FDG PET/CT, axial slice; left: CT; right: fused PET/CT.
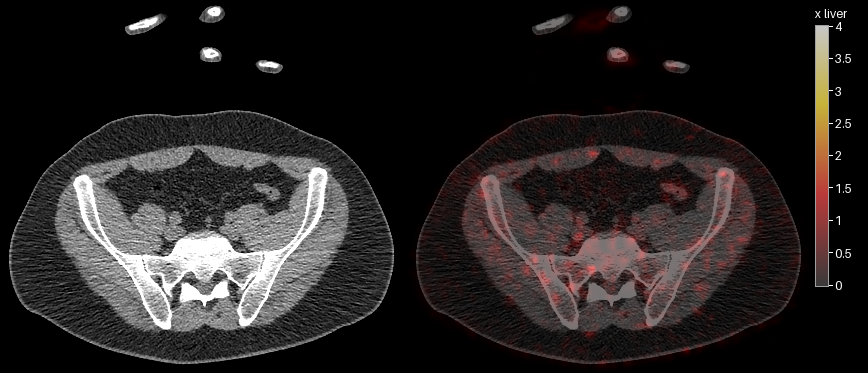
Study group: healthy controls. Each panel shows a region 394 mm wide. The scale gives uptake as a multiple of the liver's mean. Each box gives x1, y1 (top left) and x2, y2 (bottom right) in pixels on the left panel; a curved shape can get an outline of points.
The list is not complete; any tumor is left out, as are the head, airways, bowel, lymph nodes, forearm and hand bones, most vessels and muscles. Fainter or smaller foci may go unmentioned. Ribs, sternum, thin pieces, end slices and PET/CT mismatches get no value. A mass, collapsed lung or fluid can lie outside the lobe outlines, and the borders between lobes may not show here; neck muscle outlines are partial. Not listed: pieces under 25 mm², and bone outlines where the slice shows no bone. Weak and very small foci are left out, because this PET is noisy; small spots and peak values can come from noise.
Pelvic level.
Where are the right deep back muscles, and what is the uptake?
At x1=173 y1=302 x2=199 y2=328; mean uptake 0.1 times the liver's.
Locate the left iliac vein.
At x1=220 y1=224 x2=238 y2=238.
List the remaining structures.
Right iliac artery: x1=170 y1=213 x2=181 y2=224
Left ilium: outline 314,167 327,173 320,218 280,265 266,300 253,320 242,326 237,309 248,285 262,268 264,252 284,247 302,226 308,208 308,175; mean uptake 0.2 times the liver's
Left gluteus maximus: outline 311,275 318,275 318,278 300,300 273,318 264,317 265,309 277,295 294,282; mean uptake 0.1 times the liver's
Left iliopsoas: x1=233 y1=182 x2=307 y2=248; mean uptake 0.1 times the liver's
Right gluteus maximus: outline 85,276 93,276 129,296 143,312 146,325 131,323 107,298 91,288; mean uptake 0.1 times the liver's
Left deep back muscles: x1=210 y1=298 x2=235 y2=328; mean uptake 0.1 times the liver's
Right iliopsoas: x1=96 y1=192 x2=166 y2=252; mean uptake 0.2 times the liver's
Right gluteus minimus: x1=70 y1=196 x2=86 y2=231
Right gluteus medius: outline 59,212 67,213 96,248 129,276 135,285 135,295 80,268 57,237 54,221; mean uptake 0.2 times the liver's
Sacrum: x1=142 y1=238 x2=263 y2=305; mean uptake 0.3 times the liver's
Right iliac vein: x1=165 y1=224 x2=179 y2=240
Right ilium: outline 82,175 90,179 96,214 107,237 122,252 143,256 144,271 166,296 170,310 169,328 156,325 130,273 83,223 73,186 74,179; mean uptake 0.3 times the liver's
Left gluteus medius: outline 333,193 341,196 346,207 346,226 340,243 324,263 277,289 276,281 285,264 324,224; mean uptake 0.2 times the liver's
Left iliac artery: x1=225 y1=212 x2=233 y2=220